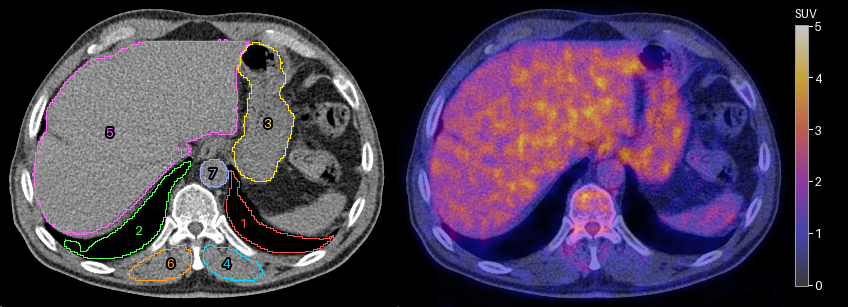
FDG PET/CT, transverse slice; left: CT; right: fused PET/CT.
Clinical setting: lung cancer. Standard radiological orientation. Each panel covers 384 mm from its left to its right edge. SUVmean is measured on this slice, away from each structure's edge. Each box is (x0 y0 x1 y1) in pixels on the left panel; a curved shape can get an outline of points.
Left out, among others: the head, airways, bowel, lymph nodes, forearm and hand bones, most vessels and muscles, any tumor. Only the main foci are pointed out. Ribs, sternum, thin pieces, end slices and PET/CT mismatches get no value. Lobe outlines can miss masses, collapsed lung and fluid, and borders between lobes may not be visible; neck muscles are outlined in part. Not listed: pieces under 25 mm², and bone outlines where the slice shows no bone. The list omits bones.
Lower chest and upper abdomen.
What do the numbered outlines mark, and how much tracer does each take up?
1: left lower lobe, SUVmean 0.4, well below the liver
2: right lower lobe, SUVmean 0.3, well below the liver
3: stomach, SUVmean 2.4; within 1 cm of its outline or inside it: peak SUV 4.1 in this picture
4: left deep back muscles, SUVmean 0.9
5: liver, SUVmean 2.6
6: right deep back muscles, SUVmean 1.0
7: aorta, SUVmean 1.7, below the liver
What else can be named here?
Spleen: (261 192 345 235); SUVmean 1.6, below the liver
Inferior vena cava: (172 148 180 161)